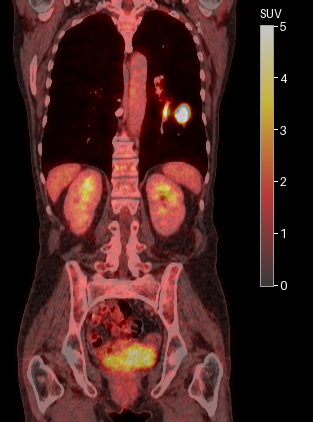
18F-FDG PET/CT, coronal reformat; PET fused with CT.
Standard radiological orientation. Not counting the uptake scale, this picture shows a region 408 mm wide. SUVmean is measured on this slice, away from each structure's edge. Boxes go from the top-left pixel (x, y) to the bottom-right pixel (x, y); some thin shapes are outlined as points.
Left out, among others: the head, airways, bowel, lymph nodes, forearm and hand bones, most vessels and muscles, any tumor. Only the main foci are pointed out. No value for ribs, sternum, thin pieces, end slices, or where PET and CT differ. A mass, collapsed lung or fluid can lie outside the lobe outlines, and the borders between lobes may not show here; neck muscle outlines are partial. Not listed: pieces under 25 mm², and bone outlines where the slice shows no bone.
The plane lies in the back part of the trunk.
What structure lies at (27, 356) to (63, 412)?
Right femur, SUVmean 0.5.
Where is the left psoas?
At (140, 201) to (153, 247).
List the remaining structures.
Right scapula: (29, 56) to (36, 93) and (38, 8) to (52, 22) and (63, 0) to (69, 5); SUVmean 1.1
Left gluteus minimus: outline (180, 321) (184, 324) (190, 337) (193, 339) (193, 342) (197, 345) (197, 348) (192, 348) (186, 342) (182, 335)
Right humerus: (28, 0) to (53, 12); SUVmean 0.3
Vertebrae (parts of 13 levels): (111, 0) to (120, 3) and (133, 0) to (143, 3) and (103, 0) to (148, 18) and (117, 19) to (136, 33) and (123, 34) to (131, 46) and (125, 47) to (130, 52) and (119, 135) to (126, 140) and (113, 143) to (134, 157) and (111, 159) to (137, 175) and (111, 178) to (138, 196) and (111, 199) to (138, 215) and (109, 221) to (117, 233) and (130, 221) to (138, 233) and (100, 236) to (120, 258) and (127, 236) to (144, 258) and (94, 253) to (117, 271) and (128, 255) to (151, 271); SUVmean 1.7
Left lower lobe: (139, 66) to (206, 179); SUVmean 0.3
Right gluteus medius: outline (62, 270) (66, 272) (67, 279) (66, 307) (60, 322) (53, 328) (42, 350) (36, 355) (30, 355) (32, 339) (45, 314) (46, 304) (53, 293); SUVmean 0.7
Left scapula: (199, 4) to (211, 16) and (182, 0) to (187, 3)
Left humerus: (198, 0) to (222, 8); SUVmean 0.3
Right kidney: (64, 169) to (101, 235); SUVmean 2.2
Right ilium, acetabulum and ischium: (62, 261) to (96, 397); SUVmean 1.1
Left kidney: (146, 173) to (184, 235); SUVmean 1.9
Right gluteus minimus: outline (65, 315) (66, 329) (64, 330) (62, 340) (58, 348) (54, 352) (50, 352) (59, 337) (62, 329) (62, 321)
Left gluteus medius: (179, 274) to (219, 350); SUVmean 0.7
Left upper lobe: (133, 11) to (198, 72); SUVmean 0.3
Left femur: (188, 353) to (222, 417); SUVmean 0.6
Left ilium, acetabulum and ischium: (150, 263) to (187, 397); SUVmean 1.1
Spleen: (161, 161) to (200, 194); SUVmean 1.9
Liver: (46, 163) to (80, 202); SUVmean 2.0
Right gluteus maximus: (27, 313) to (40, 342); SUVmean 0.5
Aorta: (128, 53) to (146, 134); SUVmean 1.6
Right ribs: (96, 2) to (102, 10) and (113, 17) to (115, 22) and (71, 21) to (80, 25) and (58, 32) to (63, 38) and (51, 45) to (56, 53) and (48, 62) to (52, 70) and (46, 79) to (50, 87) and (45, 96) to (49, 106) and (42, 116) to (45, 127) and (39, 143) to (41, 155) and (40, 173) to (43, 183) and (46, 206) to (50, 213)
Urinary bladder: (127, 349) to (155, 367) and (104, 358) to (109, 363); peak SUV 4.7 in this picture
Left ribs: (149, 0) to (157, 8) and (169, 11) to (178, 18) and (138, 17) to (140, 22) and (185, 24) to (191, 29) and (194, 36) to (198, 44) and (198, 53) to (202, 61) and (199, 71) to (203, 80) and (200, 90) to (203, 100) and (201, 114) to (205, 125) and (206, 143) to (209, 153) and (205, 173) to (208, 183) and (200, 201) to (203, 209)
Right upper lobe: (51, 13) to (123, 78); SUVmean 0.3
Right clavicle: (74, 0) to (78, 1)
Right lower lobe: (42, 66) to (122, 177); SUVmean 0.3
Sacrum: (86, 274) to (160, 307); SUVmean 1.4
Right psoas: outline (106, 199) (108, 199) (108, 211) (102, 229) (101, 243) (97, 243) (96, 236) (98, 229) (100, 228) (100, 218) (102, 217)
On PET there is increased uptake at (84, 182) to (87, 188), in or next to the right kidney (peak SUV 4.5 in this picture).
Focal uptake in the left lung field, in or next to the left lower lobe, at (174, 103) to (190, 123): peak above SUV 5, the top of the scale. Focal uptake in the left lung field, in or next to the left lower lobe, at (162, 107) to (169, 115): peak above SUV 5, the top of the scale.